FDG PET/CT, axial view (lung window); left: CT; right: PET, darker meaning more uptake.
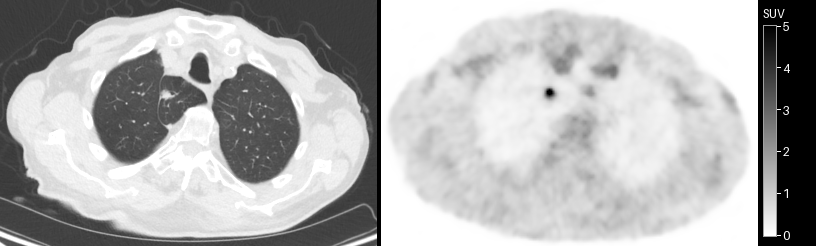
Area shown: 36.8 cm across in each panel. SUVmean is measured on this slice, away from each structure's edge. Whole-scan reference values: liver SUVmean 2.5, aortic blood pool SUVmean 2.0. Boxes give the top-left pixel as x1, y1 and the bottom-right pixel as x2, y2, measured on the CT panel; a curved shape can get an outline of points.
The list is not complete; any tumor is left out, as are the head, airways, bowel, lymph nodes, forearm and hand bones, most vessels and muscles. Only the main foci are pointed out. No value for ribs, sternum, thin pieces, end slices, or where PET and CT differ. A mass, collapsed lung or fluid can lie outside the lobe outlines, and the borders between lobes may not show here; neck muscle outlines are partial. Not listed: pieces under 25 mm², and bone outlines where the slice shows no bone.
Chest.
[{"structure": "left upper lobe", "location": "x1=212 y1=63 x2=300 y2=184", "uptake": "SUVmean 0.4, well below the liver"}, {"structure": "right upper lobe", "location": "x1=92 y1=49 x2=206 y2=164", "uptake": "SUVmean 0.3, well below the liver"}, {"structure": "left deep back muscles", "location": "x1=191 y1=170 x2=214 y2=194", "uptake": "SUVmean 1.1"}, {"structure": "right deep back muscles", "location": "x1=151 y1=170 x2=180 y2=192", "uptake": "SUVmean 1.0"}, {"structure": "left clavicle", "location": "x1=225 y1=38 x2=241 y2=55"}, {"structure": "right clavicle", "location": "x1=166 y1=29 x2=182 y2=45"}, {"structure": "left scapula", "location": "outline 317,159 329,161 329,171 315,172 303,189 276,203 270,213 237,206 240,201 247,205 266,204 299,190 309,178"}, {"structure": "right scapula", "location": "outline 58,129 64,131 65,144 73,163 79,169 98,178 110,188 125,190 133,187 136,191 107,196 98,181 85,176 70,164 67,153 60,144 48,142 49,134"}, {"structure": "sternum", "location": "x1=175 y1=16 x2=233 y2=37"}, {"structure": "vertebrae (parts of three levels)", "location": "x1=189 y1=107 x2=211 y2=116 and x1=177 y1=113 x2=212 y2=145 and outline 178,148 185,158 191,160 200,152 205,153 202,162 214,169 217,179 209,179 199,163 187,163 180,168 169,167 161,173 157,172 155,167 160,160 and x1=181 y1=164 x2=196 y2=188", "uptake": "SUVmean 1.7"}, {"structure": "right ribs", "location": "x1=120 y1=39 x2=153 y2=61 and x1=91 y1=73 x2=103 y2=92 and x1=84 y1=111 x2=92 y2=129 and outline 172,137 175,139 172,147 154,164 148,162 125,177 113,177 110,174 149,158 and x1=91 y1=145 x2=106 y2=159"}, {"structure": "left ribs", "location": "x1=248 y1=54 x2=275 y2=75 and x1=292 y1=94 x2=303 y2=116 and x1=295 y1=143 x2=305 y2=158 and outline 211,156 255,196 246,196 225,184 219,178 210,159 and x1=272 y1=176 x2=290 y2=187"}]